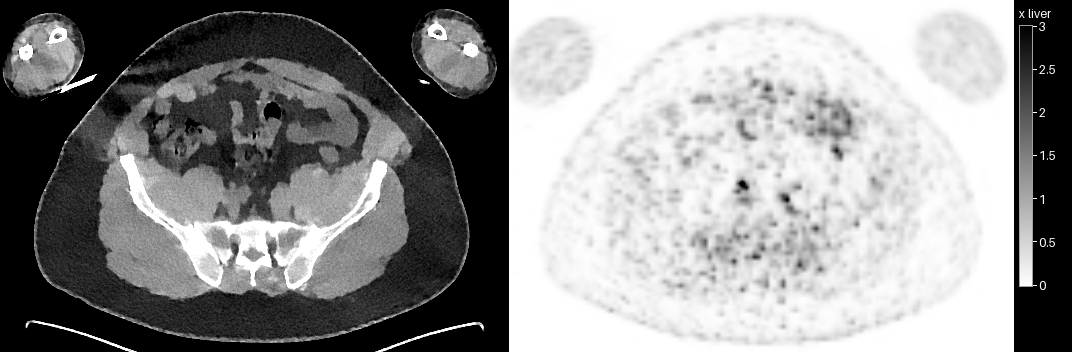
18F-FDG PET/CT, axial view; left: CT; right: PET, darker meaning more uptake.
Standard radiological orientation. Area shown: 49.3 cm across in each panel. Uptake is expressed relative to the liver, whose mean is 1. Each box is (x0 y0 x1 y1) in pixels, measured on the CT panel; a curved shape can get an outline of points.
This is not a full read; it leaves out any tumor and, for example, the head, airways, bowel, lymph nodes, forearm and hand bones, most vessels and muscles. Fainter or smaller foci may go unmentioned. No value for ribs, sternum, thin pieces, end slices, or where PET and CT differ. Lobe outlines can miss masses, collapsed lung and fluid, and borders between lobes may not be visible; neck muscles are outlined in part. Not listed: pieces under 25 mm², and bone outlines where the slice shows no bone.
Pelvis.
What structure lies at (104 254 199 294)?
Right gluteus maximus, about 0.4 x liver.
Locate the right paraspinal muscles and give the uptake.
At (224 266 248 289); about 0.3 x liver.
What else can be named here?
Right gluteus minimus: outline 118,170 123,173 131,202 139,212 132,211 124,200 115,177
Right gluteus medius: (98 186 188 271); about 0.3 x liver
Right iliac bone: outline 129,152 148,198 179,225 192,225 201,244 214,252 221,268 217,287 198,276 179,238 153,221 133,202 127,172 120,161 120,157; about 0.7 x liver
Sacrum: (195 222 314 285); about 0.7 x liver
Left iliac bone: outline 376,160 383,160 387,166 377,204 327,243 315,258 311,276 303,284 288,288 284,272 293,255 310,242 316,229 334,225 358,204; about 0.6 x liver
Right iliac artery: (226 184 240 192)
Left paraspinal muscles: (258 267 282 291); about 0.6 x liver
Left iliac vein: (272 193 290 216); about 1.3 x liver
Right iliopsoas muscle: (140 160 220 222); about 0.2 x liver
Right iliac vein: (221 192 237 205)
Left gluteus maximus: (309 264 382 294); about 0.2 x liver
Left gluteus medius: (318 183 404 271); about 0.3 x liver
Left iliac artery: (275 181 287 193)
Left iliopsoas muscle: (289 157 370 222); about 0.3 x liver
There is a focus of increased uptake at the edge of the right iliac artery (peak above the display maximum of 3 x liver), at (229 180 238 189).